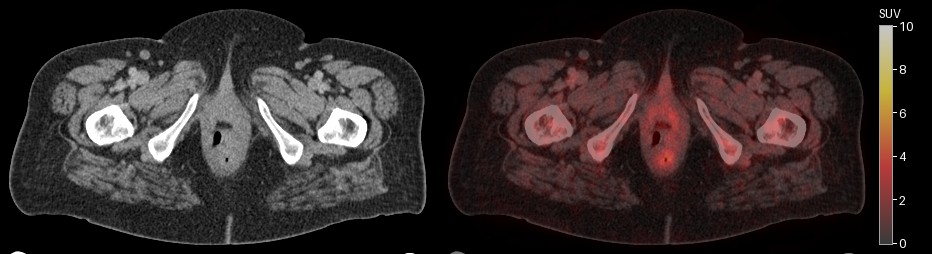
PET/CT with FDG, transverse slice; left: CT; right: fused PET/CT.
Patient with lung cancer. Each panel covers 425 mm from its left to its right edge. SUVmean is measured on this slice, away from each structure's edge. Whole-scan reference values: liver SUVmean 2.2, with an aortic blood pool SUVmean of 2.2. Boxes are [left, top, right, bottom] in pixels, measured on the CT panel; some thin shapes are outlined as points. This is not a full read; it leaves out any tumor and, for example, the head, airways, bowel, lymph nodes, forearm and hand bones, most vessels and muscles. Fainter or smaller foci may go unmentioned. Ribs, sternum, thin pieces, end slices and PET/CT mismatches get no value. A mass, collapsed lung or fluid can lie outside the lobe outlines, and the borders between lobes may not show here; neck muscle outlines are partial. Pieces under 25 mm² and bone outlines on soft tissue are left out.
Pelvic level.
Outlined structures:
- Left gluteus maximus: [272, 161, 380, 209]; mean SUV 0.6
- Right gluteus maximus: [72, 153, 196, 208]; mean SUV 0.7
- Right iliopsoas muscle: [117, 98, 122, 103]
- Left ischiopubic ramus and ischium: outline 258,97 266,103 275,122 303,146 294,164 288,164 282,157 278,140 259,111; mean SUV 2.1
- Right ischiopubic ramus and ischium: outline 193,94 197,94 194,110 178,131 168,156 156,160 149,150 150,140 181,116; mean SUV 2.1
- Left femur: [319, 108, 366, 147]; mean SUV 1.7
- Right femur: [86, 105, 132, 145]; mean SUV 1.6